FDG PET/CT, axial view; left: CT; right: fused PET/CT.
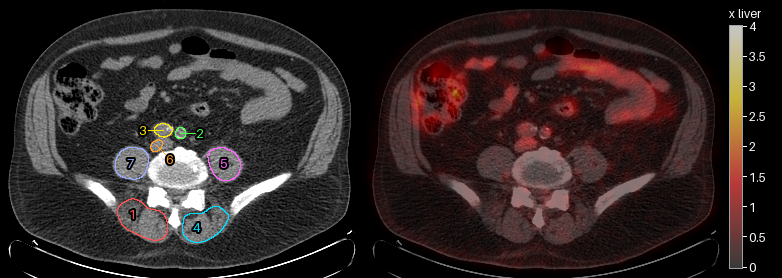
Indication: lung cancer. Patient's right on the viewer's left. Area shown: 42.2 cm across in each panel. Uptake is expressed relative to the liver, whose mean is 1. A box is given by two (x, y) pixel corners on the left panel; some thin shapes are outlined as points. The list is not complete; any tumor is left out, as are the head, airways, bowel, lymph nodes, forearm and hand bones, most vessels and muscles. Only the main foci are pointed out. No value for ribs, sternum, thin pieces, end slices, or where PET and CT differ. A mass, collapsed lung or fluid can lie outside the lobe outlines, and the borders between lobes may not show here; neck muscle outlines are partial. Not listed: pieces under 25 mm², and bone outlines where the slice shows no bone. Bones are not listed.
Lower abdomen, at the iliac crests.
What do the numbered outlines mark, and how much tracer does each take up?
1: right deep back muscles, mean uptake 0.3 times the liver's
2: left common iliac artery
3: right common iliac artery
4: left deep back muscles, mean uptake 0.3 times the liver's
5: left psoas, mean uptake 0.3 times the liver's
6: right common iliac vein
7: right psoas, mean uptake 0.2 times the liver's
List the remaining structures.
Left common iliac vein: (164, 140)-(171, 146)